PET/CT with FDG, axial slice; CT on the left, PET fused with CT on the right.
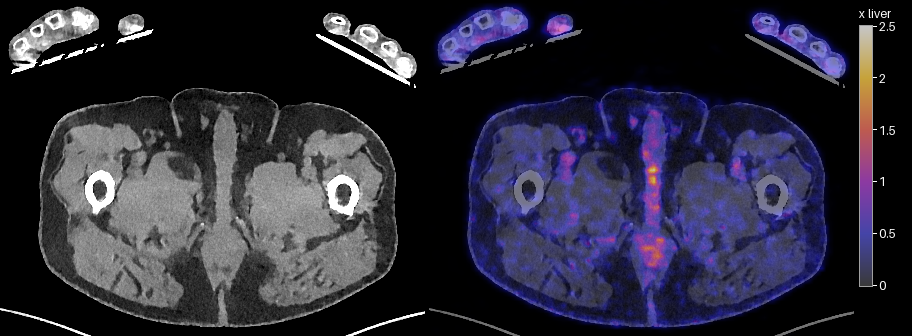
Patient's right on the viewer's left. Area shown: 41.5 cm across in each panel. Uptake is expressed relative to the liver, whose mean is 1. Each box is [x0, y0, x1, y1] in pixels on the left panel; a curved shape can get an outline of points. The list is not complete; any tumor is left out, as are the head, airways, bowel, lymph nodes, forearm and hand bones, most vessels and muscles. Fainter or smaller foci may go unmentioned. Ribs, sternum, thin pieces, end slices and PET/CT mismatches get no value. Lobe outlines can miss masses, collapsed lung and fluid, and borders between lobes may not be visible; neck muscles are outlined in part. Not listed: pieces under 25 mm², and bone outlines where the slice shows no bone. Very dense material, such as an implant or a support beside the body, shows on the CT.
Level of the upper thighs, below the pelvic bones.
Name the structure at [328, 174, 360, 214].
Left femur, mean uptake 0.2 times the liver's.
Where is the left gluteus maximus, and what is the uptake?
At [264, 230, 373, 303]; mean uptake 0.2 times the liver's.
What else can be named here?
Right gluteus maximus: [72, 224, 179, 303]; mean uptake 0.2 times the liver's
Right femur: [84, 169, 114, 211]; mean uptake 0.1 times the liver's